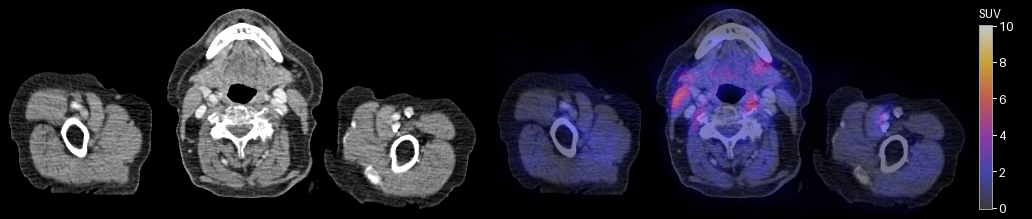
PET/CT with FDG, transverse slice; CT on the left, PET fused with CT on the right.
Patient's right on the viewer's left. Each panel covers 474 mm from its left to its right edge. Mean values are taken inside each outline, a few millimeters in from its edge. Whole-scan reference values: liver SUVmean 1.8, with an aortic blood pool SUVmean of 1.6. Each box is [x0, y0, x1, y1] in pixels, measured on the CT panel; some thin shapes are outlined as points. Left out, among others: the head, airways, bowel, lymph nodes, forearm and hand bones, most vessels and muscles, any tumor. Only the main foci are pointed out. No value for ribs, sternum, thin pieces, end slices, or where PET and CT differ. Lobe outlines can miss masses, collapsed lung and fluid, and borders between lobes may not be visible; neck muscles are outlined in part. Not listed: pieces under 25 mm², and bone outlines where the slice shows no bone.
Level of the middle cervical spine.
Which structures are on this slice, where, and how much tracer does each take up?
| Structure | Location | Uptake |
|---|---|---|
| left humerus | [390, 135, 418, 174] | SUVmean 0.5 |
| right humerus | [62, 117, 88, 157] | SUVmean 0.9 |
| left scapula | [367, 168, 380, 184] | - |
| cervical vertebra | [208, 108, 272, 156] | SUVmean 1.3 |
A focus of increased uptake lies at the level of the middle of the neck, far right of the midline, at [181, 69, 207, 112]; peak SUV 5.7 in this picture. There is a focus of increased uptake at the level of the middle of the neck, left of the midline, next to the spine (peak SUV 5.2 in this picture), at [253, 89, 270, 113]. A focus of increased uptake lies at the level of the middle of the neck, left of the midline, in front of the spine, at [260, 55, 284, 76]; peak SUV 4.0 in this picture. Focal uptake at the level of the middle of the neck, right of the midline, next to the spine, at [202, 98, 217, 132]: peak SUV 3.6 in this picture. Focal uptake at the level of the middle of the neck, near the midline, in front of the spine, at [217, 67, 250, 82]: peak SUV 3.1 in this picture. A focus of increased uptake lies in the left arm or shoulder, at [388, 111, 397, 128]; peak SUV 2.9 in this picture.